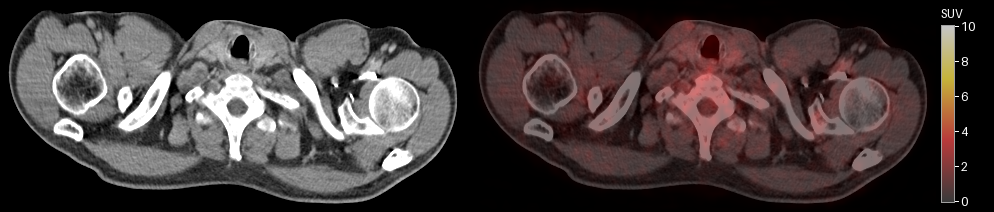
FDG PET/CT, axial slice; CT on the left, PET fused with CT on the right.
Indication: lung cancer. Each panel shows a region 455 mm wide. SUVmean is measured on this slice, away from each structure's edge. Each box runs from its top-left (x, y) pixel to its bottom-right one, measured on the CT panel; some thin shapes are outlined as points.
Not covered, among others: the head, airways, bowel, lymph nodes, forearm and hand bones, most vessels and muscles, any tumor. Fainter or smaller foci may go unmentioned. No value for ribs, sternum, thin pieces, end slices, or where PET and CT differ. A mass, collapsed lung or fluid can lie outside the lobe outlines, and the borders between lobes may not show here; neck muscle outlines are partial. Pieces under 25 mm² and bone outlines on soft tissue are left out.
Level of the thoracic inlet.
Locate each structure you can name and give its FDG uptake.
Outlined structures:
Left thyroid lobe: (253, 45) to (269, 68)
Right thyroid lobe: (210, 41) to (226, 62)
Left deep back muscles: (242, 127) to (270, 158); SUVmean 1.1
Right deep back muscles: (197, 121) to (226, 152); SUVmean 0.8
Left clavicle: outline (296, 68) (313, 83) (324, 114) (340, 130) (343, 139) (332, 136) (321, 125) (314, 105) (295, 79); SUVmean 1.1
Right clavicle: outline (164, 72) (169, 72) (170, 79) (154, 113) (135, 128) (119, 128) (118, 122) (139, 106); SUVmean 0.7
Left humerus: (369, 77) to (419, 132); SUVmean 0.5
Right humerus: (53, 54) to (107, 115); SUVmean 0.6
Left scapula: (339, 102) to (386, 137) and (383, 148) to (411, 170); SUVmean 0.9
Right scapula: (54, 117) to (82, 140) and (118, 88) to (131, 113); SUVmean 0.4
Vertebrae (parts of three levels): (225, 73) to (252, 88) and outline (225, 87) (233, 92) (252, 89) (264, 102) (264, 111) (251, 118) (239, 135) (239, 158) (230, 154) (230, 136) (224, 121) (212, 109) (196, 101) (208, 93) (218, 95) and (199, 115) to (207, 121) and (257, 118) to (275, 131); SUVmean 1.8
Right rib: (187, 87) to (203, 101)
Left rib: outline (257, 87) (265, 92) (286, 95) (298, 105) (288, 108) (261, 94)